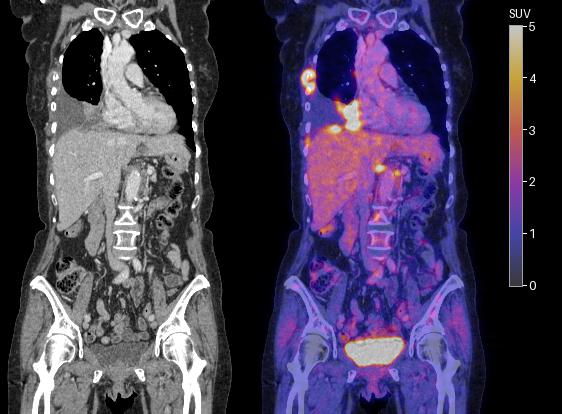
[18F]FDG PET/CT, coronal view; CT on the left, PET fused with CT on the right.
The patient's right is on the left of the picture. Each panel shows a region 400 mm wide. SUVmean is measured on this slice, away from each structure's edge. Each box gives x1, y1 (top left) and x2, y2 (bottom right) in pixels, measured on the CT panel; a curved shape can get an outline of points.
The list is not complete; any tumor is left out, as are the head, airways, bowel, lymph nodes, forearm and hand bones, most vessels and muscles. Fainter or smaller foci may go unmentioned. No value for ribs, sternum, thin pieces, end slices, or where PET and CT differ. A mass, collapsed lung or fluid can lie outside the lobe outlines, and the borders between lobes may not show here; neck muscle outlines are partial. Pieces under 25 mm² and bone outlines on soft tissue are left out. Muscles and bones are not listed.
The plane lies in the middle of the trunk.
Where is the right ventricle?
At x1=120 y1=117 x2=139 y2=131.
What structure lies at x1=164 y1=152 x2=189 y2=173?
Stomach with its contents, mean SUV 2.1.
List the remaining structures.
Pulmonary artery: x1=124 y1=63 x2=142 y2=85; mean SUV 1.9
Liver: x1=52 y1=129 x2=186 y2=229; mean SUV 2.5
IVC: x1=103 y1=167 x2=120 y2=244 and x1=110 y1=255 x2=122 y2=264; mean SUV 1.8
Right atrium: x1=100 y1=92 x2=130 y2=126; mean SUV 1.9
Lower lobe of the left lung: x1=179 y1=120 x2=195 y2=150
Right iliac artery: x1=114 y1=267 x2=128 y2=282 and x1=84 y1=315 x2=89 y2=321
Left iliac vein: x1=150 y1=320 x2=156 y2=328
Upper lobe of the right lung: x1=63 y1=29 x2=102 y2=96; mean SUV 0.5
Left iliac artery: x1=149 y1=315 x2=154 y2=319
Portal or splenic vein: x1=82 y1=172 x2=103 y2=180 and x1=147 y1=168 x2=153 y2=174
Upper lobe of the left lung: x1=128 y1=30 x2=191 y2=125; mean SUV 0.4
Left common iliac artery: x1=132 y1=257 x2=140 y2=270
Right iliac vein: x1=82 y1=320 x2=88 y2=329
Bladder: x1=90 y1=342 x2=147 y2=365; peak above the display maximum of SUV 5
Right common iliac vein: x1=113 y1=266 x2=119 y2=269
Heart muscle: outline 147,94 162,97 172,105 176,114 176,121 172,130 159,134 140,130 136,126 132,110 151,129 162,131 171,123 170,110 158,100 145,100 143,96; mean SUV 1.4
Pancreas: x1=150 y1=174 x2=156 y2=181
Left ventricle: x1=132 y1=97 x2=170 y2=130; mean SUV 1.8
Aorta: x1=108 y1=45 x2=139 y2=104 and x1=124 y1=170 x2=139 y2=201; mean SUV 2.0
Focal uptake in the chest, right of the midline, next to the right atrium and the liver, at x1=82 y1=100 x2=106 y2=130: peak above the display maximum of SUV 5. A focus of increased uptake lies in the chest, right of the midline, next to the upper lobe of the right lung, at x1=46 y1=69 x2=61 y2=91; peak above the display maximum of SUV 5.
There is increased uptake at x1=75 y1=125 x2=86 y2=132 and x1=121 y1=164 x2=129 y2=171 (highest among them: peak above the display maximum of SUV 5).